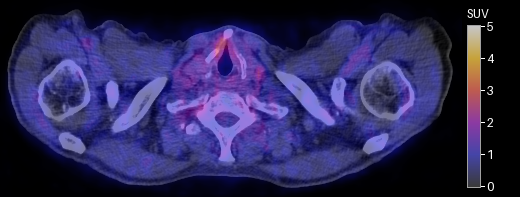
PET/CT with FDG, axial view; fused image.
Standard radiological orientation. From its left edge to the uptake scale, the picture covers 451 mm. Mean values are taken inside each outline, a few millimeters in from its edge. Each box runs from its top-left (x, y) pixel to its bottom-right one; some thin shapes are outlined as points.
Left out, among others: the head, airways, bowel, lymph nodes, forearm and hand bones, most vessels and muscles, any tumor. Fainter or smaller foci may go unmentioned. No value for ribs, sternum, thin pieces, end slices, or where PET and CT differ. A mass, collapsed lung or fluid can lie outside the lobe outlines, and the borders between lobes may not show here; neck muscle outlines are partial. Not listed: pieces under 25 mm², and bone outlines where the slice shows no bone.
Level of the thoracic inlet.
[{"structure": "left deep back muscles", "location": "(235, 131) to (263, 159)", "uptake": "SUVmean 1.0"}, {"structure": "right deep back muscles", "location": "(189, 131) to (217, 156)", "uptake": "SUVmean 0.9"}, {"structure": "left clavicle", "location": "outline (276, 71) (298, 78) (336, 119) (335, 123) (327, 124) (313, 115)", "uptake": "SUVmean 0.9"}, {"structure": "right clavicle", "location": "outline (162, 76) (166, 80) (142, 116) (128, 127) (113, 131) (109, 120) (124, 113) (145, 86)", "uptake": "SUVmean 0.7"}, {"structure": "left humerus", "location": "(360, 61) to (414, 120)", "uptake": "SUVmean 0.6"}, {"structure": "right humerus", "location": "(38, 59) to (90, 120)", "uptake": "SUVmean 0.7"}, {"structure": "left scapula", "location": "outline (339, 79) (344, 83) (345, 105) (353, 110) (363, 111) (366, 115) (364, 119) (358, 120) (345, 113) (335, 117) (337, 107) (332, 98) (332, 88) (334, 82) and (364, 133) to (387, 153)", "uptake": "SUVmean 0.9"}, {"structure": "right scapula", "location": "(59, 132) to (83, 153) and (103, 82) to (118, 120)", "uptake": "SUVmean 0.7"}, {"structure": "vertebrae (parts of two levels)", "location": "outline (219, 94) (238, 95) (248, 110) (258, 115) (258, 119) (245, 125) (231, 138) (229, 153) (234, 159) (229, 161) (219, 159) (222, 151) (219, 138) (195, 114) (210, 98) and (187, 123) to (198, 133)", "uptake": "SUVmean 1.3"}, {"structure": "right rib", "location": "(167, 100) to (197, 111)"}, {"structure": "left rib", "location": "(251, 99) to (287, 117)"}]